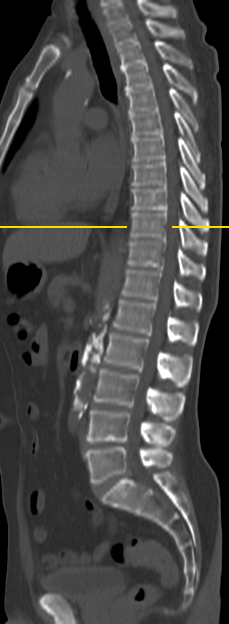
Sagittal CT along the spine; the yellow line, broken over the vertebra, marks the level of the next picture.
The line runs through the body of T10.
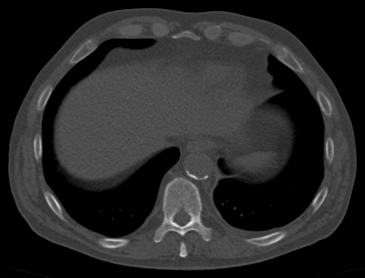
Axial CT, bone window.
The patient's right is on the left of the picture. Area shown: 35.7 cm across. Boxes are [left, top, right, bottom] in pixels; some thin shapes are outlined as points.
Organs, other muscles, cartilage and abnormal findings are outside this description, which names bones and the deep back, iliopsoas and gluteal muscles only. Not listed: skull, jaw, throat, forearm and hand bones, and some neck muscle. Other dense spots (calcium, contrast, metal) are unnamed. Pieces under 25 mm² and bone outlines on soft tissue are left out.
[{"structure": "part of T9", "location": "[180, 243, 187, 255]"}, {"structure": "T10 vertebra", "location": "[154, 178, 210, 242]"}, {"structure": "left 6th rib", "location": "[275, 46, 302, 71]"}, {"structure": "left 7th rib", "location": "[317, 90, 330, 115]"}, {"structure": "left 8th rib", "location": "[326, 136, 333, 162]"}, {"structure": "left 9th rib", "location": "[312, 187, 327, 211]"}, {"structure": "left 10th rib", "location": "[246, 232, 285, 245]"}, {"structure": "right 6th rib", "location": "[71, 39, 96, 62]"}, {"structure": "right 7th rib", "location": "[38, 86, 51, 108]"}, {"structure": "right 8th rib", "location": "[34, 133, 41, 158]"}, {"structure": "right 9th rib", "location": "[45, 190, 64, 219]"}, {"structure": "right 10th rib", "location": "[97, 238, 127, 248]"}, {"structure": "sternum", "location": "[178, 31, 194, 37]"}, {"structure": "left deep back muscles", "location": "[188, 235, 239, 255]"}, {"structure": "right deep back muscles", "location": "[131, 235, 178, 255]"}]